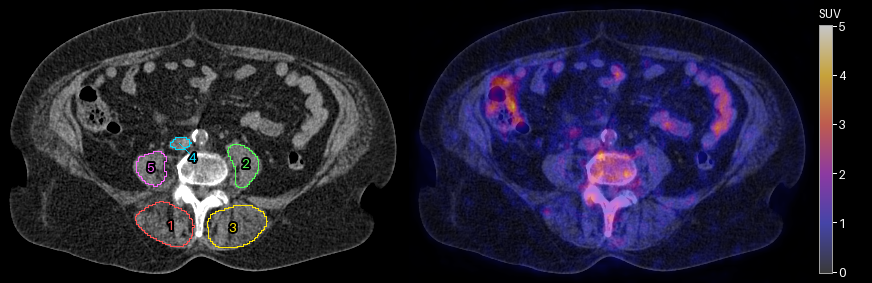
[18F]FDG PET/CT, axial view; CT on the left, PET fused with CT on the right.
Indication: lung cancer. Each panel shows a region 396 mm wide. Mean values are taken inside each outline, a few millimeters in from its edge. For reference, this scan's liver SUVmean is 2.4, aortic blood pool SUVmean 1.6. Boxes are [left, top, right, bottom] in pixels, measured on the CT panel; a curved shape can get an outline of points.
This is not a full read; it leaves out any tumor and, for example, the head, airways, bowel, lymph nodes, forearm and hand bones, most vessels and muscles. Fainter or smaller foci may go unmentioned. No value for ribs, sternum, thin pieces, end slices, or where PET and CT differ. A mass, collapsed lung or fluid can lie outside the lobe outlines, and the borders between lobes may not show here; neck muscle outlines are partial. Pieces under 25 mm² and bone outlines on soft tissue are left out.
Abdominal level.
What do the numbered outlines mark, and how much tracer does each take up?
1: right deep back muscles, SUVmean 0.8
2: left psoas, SUVmean 1.1
3: left deep back muscles, SUVmean 0.9
4: inferior vena cava
5: right psoas, SUVmean 1.0
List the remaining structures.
Aorta: [195, 131, 206, 141]
Vertebrae (parts of two levels): [177, 153, 227, 185] and outline 179,187 184,187 199,204 211,196 221,202 221,205 205,212 201,235 196,235 196,215 191,204 177,192 and [216, 190, 227, 203]; SUVmean 2.3